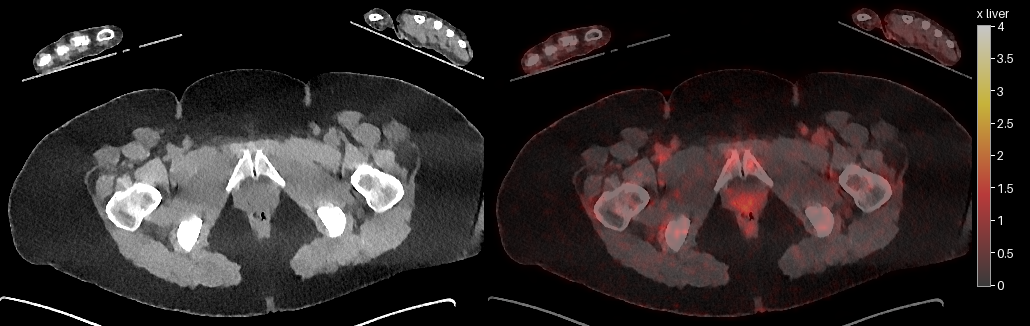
18F-FDG PET/CT, transverse slice; CT on the left, PET fused with CT on the right.
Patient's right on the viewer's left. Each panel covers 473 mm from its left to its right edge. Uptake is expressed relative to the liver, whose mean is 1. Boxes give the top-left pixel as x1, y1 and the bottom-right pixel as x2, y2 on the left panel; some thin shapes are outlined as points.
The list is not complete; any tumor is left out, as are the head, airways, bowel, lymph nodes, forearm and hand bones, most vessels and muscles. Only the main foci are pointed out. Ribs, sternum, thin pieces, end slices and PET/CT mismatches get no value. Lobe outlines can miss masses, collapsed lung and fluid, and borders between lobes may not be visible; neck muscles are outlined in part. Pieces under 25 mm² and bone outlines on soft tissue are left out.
Pelvic level.
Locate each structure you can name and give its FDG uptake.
On this slice:
- Left gluteus maximus: x1=296 y1=207 x2=408 y2=277; mean uptake 0.2 times the liver's
- Right gluteus maximus: x1=115 y1=232 x2=239 y2=285; mean uptake 0.2 times the liver's
- Left iliopsoas: x1=346 y1=144 x2=365 y2=163; mean uptake 0.2 times the liver's
- Right iliopsoas: x1=139 y1=158 x2=165 y2=182; mean uptake 0.3 times the liver's
- Left ischium: x1=317 y1=206 x2=346 y2=237; mean uptake 0.5 times the liver's
- Left pubic bone: x1=254 y1=149 x2=284 y2=188; mean uptake 0.9 times the liver's
- Right ischium: x1=178 y1=218 x2=201 y2=251; mean uptake 0.5 times the liver's
- Right pubic bone: x1=225 y1=151 x2=252 y2=193; mean uptake 0.7 times the liver's
- Left femur: x1=351 y1=165 x2=402 y2=211; mean uptake 0.3 times the liver's
- Right femur: x1=105 y1=183 x2=161 y2=230; mean uptake 0.3 times the liver's